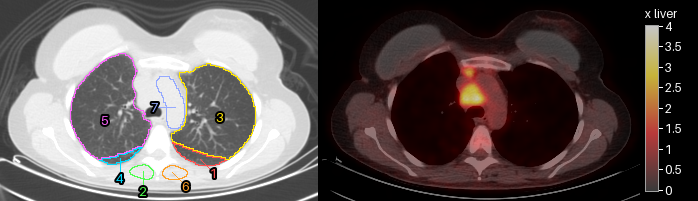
[18F]FDG PET/CT, axial view (lung window); left: CT; right: fused PET/CT.
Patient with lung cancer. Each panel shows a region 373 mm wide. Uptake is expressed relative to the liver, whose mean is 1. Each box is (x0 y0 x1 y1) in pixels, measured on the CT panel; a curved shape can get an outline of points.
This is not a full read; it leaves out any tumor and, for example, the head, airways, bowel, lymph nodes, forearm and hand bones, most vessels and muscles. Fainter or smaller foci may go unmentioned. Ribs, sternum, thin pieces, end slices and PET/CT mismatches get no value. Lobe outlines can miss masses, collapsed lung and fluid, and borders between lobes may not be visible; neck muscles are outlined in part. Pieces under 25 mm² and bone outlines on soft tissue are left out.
Thoracic level.
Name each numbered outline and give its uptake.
1: left lower lobe
2: right deep back muscles, mean uptake 0.4 times the liver's
3: left upper lobe, mean uptake 0.2 times the liver's
4: right lower lobe
5: right upper lobe, mean uptake 0.2 times the liver's
6: left deep back muscles, mean uptake 0.3 times the liver's
7: aorta, mean uptake 0.7 times the liver's
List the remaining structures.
Left scapula: (228 129 278 175)
Right scapula: outline 48,127 52,128 54,138 59,148 69,157 85,166 93,175 88,174 83,167 67,157 57,148 54,141 43,132 43,129
Sternum: (141 56 187 69)
Vertebra: (147 127 169 153) and (143 158 175 173); mean uptake 1.0 times the liver's
Right ribs: (103 50 116 58) and (66 86 73 108) and (65 119 74 139) and (82 151 100 166)
Left ribs: (213 61 227 68) and (253 93 260 114) and (252 121 260 141) and (219 152 243 169)
A focus of increased uptake lies in the chest, near the midline, next to the aorta and the right upper lobe, at (136 67 161 106); peak uptake 3.8 times the liver's mean.